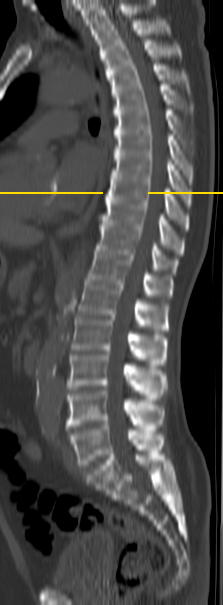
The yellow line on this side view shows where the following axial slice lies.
The slice is at T9.
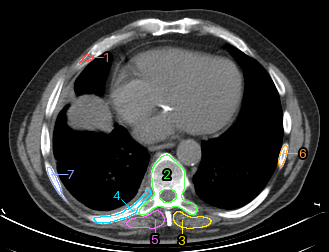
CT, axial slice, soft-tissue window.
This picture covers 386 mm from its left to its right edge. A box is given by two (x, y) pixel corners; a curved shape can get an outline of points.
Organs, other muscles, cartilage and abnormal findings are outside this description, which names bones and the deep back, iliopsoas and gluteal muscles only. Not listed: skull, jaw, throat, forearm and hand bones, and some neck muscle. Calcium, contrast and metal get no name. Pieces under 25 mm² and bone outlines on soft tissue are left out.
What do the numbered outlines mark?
1: right 5th rib
2: T9 vertebra
3: left deep back muscles
4: right 9th rib
5: right deep back muscles
6: left 8th rib
7: right 8th rib
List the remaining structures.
Part of T8: (166, 212)-(170, 224)
Left 6th rib: (270, 72)-(284, 94)
Left 7th rib: (283, 112)-(290, 133)
Left 9th rib: outline (265, 190) (267, 190) (267, 193) (264, 198) (245, 214) (236, 217) (225, 217) (217, 214) (239, 210)
Right 6th rib: (46, 82)-(61, 114)
Right 7th rib: (42, 129)-(48, 154)
Sternum: (156, 21)-(184, 34)